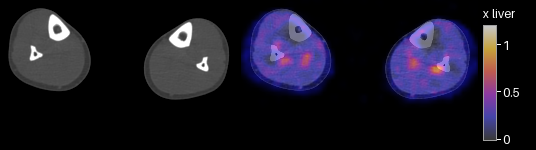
18F-FDG PET/CT, transverse slice (bone window); CT on the left, PET fused with CT on the right.
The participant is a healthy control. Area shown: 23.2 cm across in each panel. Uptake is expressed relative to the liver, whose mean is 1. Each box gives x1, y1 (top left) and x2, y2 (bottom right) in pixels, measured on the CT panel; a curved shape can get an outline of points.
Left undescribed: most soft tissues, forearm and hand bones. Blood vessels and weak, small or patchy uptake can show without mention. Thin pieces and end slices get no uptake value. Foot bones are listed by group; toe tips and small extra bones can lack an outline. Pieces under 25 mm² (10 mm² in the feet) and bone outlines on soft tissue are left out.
The slice passes through the lower legs.
| Structure | Location | Uptake |
|---|---|---|
| left fibula | x1=196 y1=56 x2=208 y2=71 | - |
| right fibula | x1=29 y1=45 x2=42 y2=61 | - |
| left tibia | x1=169 y1=22 x2=192 y2=48 | mean uptake 0.2 times the liver's |
| right tibia | x1=47 y1=14 x2=69 y2=41 | mean uptake 0.2 times the liver's |